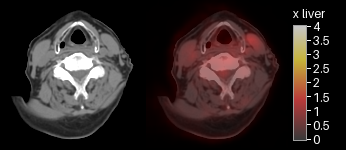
18F-FDG PET/CT, transverse slice; left: CT; right: fused PET/CT.
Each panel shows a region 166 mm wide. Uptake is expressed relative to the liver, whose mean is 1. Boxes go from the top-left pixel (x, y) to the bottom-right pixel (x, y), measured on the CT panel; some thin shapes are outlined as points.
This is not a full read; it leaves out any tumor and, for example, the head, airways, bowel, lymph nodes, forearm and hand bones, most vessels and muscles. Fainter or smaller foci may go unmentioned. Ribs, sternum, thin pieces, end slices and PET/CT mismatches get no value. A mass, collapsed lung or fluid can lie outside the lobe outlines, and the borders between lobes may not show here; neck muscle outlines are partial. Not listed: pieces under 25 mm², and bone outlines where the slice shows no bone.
Middle of the neck.
Cervical vertebrae (parts of two levels): outline (78, 53) (88, 58) (95, 57) (100, 63) (92, 59) (88, 68) (68, 69) (62, 62) (56, 71) (82, 82) (92, 70) (103, 70) (101, 76) (88, 79) (84, 86) (86, 98) (82, 94) (75, 98) (75, 86) (68, 79) (54, 75) (58, 61) and (57, 67) to (68, 74) and (93, 67) to (102, 70).